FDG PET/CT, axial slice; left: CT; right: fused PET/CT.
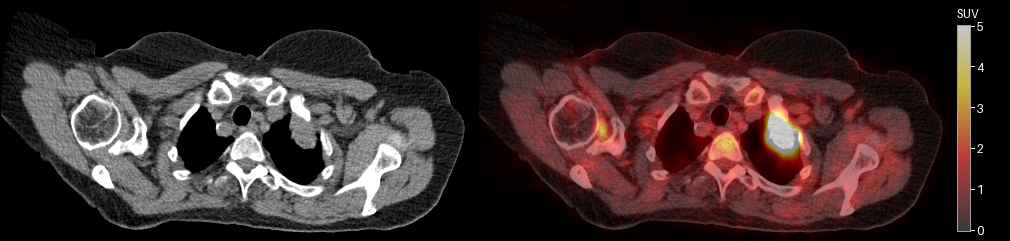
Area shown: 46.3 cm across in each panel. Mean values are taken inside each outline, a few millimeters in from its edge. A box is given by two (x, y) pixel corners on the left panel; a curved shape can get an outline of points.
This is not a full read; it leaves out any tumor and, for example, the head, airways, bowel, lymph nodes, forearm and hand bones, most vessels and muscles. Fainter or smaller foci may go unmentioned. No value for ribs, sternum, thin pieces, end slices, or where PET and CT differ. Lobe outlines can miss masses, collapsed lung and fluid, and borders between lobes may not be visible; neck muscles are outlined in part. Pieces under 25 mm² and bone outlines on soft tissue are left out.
Level of the thoracic inlet.
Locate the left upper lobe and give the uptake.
At (263, 116)-(322, 183); SUVmean 0.7.
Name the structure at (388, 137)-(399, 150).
Left humerus.
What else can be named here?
Left deep back muscles: (251, 182)-(279, 206); SUVmean 0.8
Right clavicle: (207, 81)-(231, 103); SUVmean 1.3
Sternum: (224, 73)-(272, 90)
Left clavicle: (266, 85)-(286, 105); SUVmean 2.1
Left ribs: (292, 96)-(310, 120) and (321, 133)-(331, 154) and (321, 165)-(333, 178) and outline (267, 165) (294, 184) (320, 187) (320, 191) (316, 194) (303, 195) (281, 186) (268, 170)
Right humerus: (71, 95)-(120, 149); SUVmean 0.8
Vertebrae (parts of two levels): (231, 133)-(263, 160) and outline (232, 162) (246, 175) (252, 170) (262, 172) (250, 182) (245, 197) (243, 197) (243, 190) (237, 176) (228, 169) (228, 165) and (254, 165)-(267, 174) and (263, 176)-(277, 188); SUVmean 2.6
Right deep back muscles: (208, 176)-(239, 200); SUVmean 0.7
Right scapula: (106, 120)-(146, 156) and (92, 165)-(112, 187); SUVmean 1.4
Right upper lobe: (178, 109)-(231, 169); SUVmean 0.6
Right ribs: (180, 104)-(199, 129) and (169, 147)-(177, 160) and (174, 170)-(190, 178)
Left scapula: outline (381, 144) (395, 149) (400, 155) (400, 163) (380, 176) (372, 200) (375, 209) (363, 215) (364, 190) (343, 189) (359, 179); SUVmean 1.0
Focal uptake in the chest, left of the midline, next to the left upper lobe and a left rib, at (286, 112)-(322, 156): peak above SUV 5, the top of the scale. Focal uptake in the right arm or shoulder, at (121, 124)-(126, 133): peak SUV 3.8 in this picture.